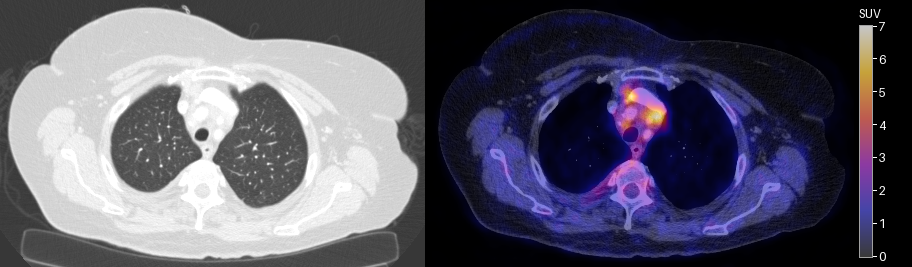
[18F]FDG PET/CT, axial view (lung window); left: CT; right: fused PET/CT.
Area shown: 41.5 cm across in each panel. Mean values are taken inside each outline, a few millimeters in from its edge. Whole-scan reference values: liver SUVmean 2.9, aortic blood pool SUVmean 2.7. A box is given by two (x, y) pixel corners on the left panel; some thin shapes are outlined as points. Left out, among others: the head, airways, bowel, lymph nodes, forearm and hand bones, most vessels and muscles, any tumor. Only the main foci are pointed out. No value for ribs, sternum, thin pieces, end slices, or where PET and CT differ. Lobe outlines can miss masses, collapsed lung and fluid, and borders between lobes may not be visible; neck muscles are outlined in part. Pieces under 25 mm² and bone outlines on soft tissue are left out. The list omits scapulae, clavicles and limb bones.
Thoracic level.
| Structure | Location | Uptake |
|---|---|---|
| left upper lobe | (213, 83)-(306, 208) | SUVmean about 0.5, well below the liver |
| right upper lobe | (110, 84)-(202, 191) | SUVmean about 0.5, well below the liver |
| left deep back muscles | (206, 206)-(235, 228) | SUVmean about 1.1 |
| right deep back muscles | (164, 203)-(195, 225) | SUVmean about 1.0 |
| sternum | (193, 66)-(233, 81) | - |
| vertebra | (181, 166)-(222, 229) | SUVmean about 2.0 |
| right ribs | (169, 77)-(173, 82) and (110, 98)-(128, 120) and (102, 157)-(120, 189) | - |
| left ribs | (283, 90)-(306, 123) and (306, 155)-(315, 185) | - |
There is a focus of increased uptake in the chest, left of the midline, next to the left upper lobe (peak SUV 6.7 in this picture), at (213, 106)-(236, 125). Focal uptake in the chest, near the midline, at (196, 89)-(207, 104): peak SUV 6.3 in this picture. Focal uptake in the chest, near the midline, at (194, 120)-(200, 127): peak SUV 4.7 in this picture.